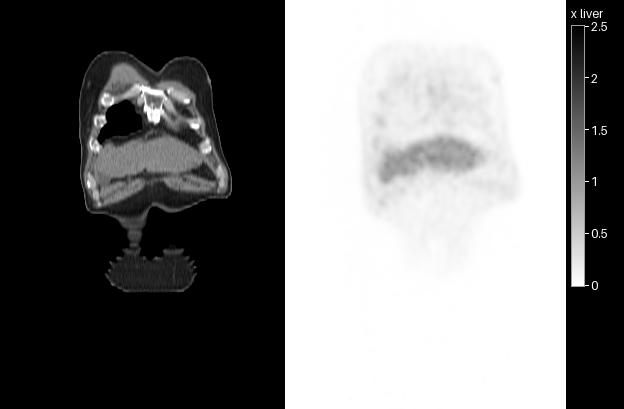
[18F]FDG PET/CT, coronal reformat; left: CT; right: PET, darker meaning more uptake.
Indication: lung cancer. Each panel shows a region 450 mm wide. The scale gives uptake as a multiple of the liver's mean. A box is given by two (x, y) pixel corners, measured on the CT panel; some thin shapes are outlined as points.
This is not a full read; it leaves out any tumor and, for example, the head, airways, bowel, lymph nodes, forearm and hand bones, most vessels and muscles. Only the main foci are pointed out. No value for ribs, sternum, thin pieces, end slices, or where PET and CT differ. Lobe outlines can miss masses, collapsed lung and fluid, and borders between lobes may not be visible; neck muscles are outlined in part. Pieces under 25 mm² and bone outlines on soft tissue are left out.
The plane lies in the front part of the trunk.
The gallbladder is at (97, 172)-(109, 186). The liver is at (97, 137)-(197, 177), mean uptake on this slice 0.9 times the whole liver's mean. Right middle lobe, (100, 106)-(139, 143), mean uptake 0.2 times the liver's. Sternum at (141, 87)-(164, 124).